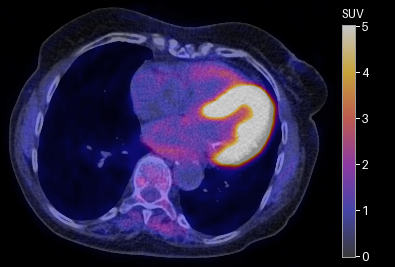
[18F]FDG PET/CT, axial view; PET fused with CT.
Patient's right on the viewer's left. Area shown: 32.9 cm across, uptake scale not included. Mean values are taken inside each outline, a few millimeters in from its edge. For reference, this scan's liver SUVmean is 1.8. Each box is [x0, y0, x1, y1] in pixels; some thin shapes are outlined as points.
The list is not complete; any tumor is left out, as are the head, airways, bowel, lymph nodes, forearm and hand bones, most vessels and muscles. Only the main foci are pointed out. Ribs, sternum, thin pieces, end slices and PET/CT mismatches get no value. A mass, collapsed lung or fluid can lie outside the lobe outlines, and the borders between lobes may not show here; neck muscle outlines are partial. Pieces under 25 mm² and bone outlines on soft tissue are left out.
The slice passes through the chest.
On this slice:
- Left lower lobe: [181, 162, 273, 234]; SUVmean about 0.5, well below the liver
- Right lower lobe: [38, 121, 148, 218]; SUVmean about 0.5, well below the liver
- Right middle lobe: [44, 42, 151, 129]; SUVmean about 0.3, well below the liver
- Left upper lobe: outline 269,87 276,98 280,127 273,169 246,161 262,149 271,132 275,106
- Myocardium: outline 235,87 251,87 265,96 270,110 268,125 247,154 236,160 220,160 215,157 214,150 230,152 254,134 260,123 260,102 253,95 241,95 216,108 192,106; over SUV 5, where the scale ends
- Left atrium: [143, 118, 211, 154]; SUVmean about 1.4, below the liver
- Right atrium: [131, 66, 185, 118]; SUVmean about 1.0, below the liver
- Left ventricle: [191, 96, 260, 151]; SUVmean about 3.9, well above the liver
- Right ventricle: [175, 62, 250, 106]; SUVmean about 1.7, similar to the liver
- Aorta: [174, 159, 203, 191]; SUVmean about 1.0, below the liver
- Left deep back muscles: [151, 213, 185, 238]; SUVmean about 1.7
- Right deep back muscles: [108, 210, 140, 231]; SUVmean about 1.2
- Sternum: [168, 41, 195, 57]
- Vertebrae (parts of two levels): [120, 156, 174, 218] and [143, 209, 151, 222]; SUVmean about 1.5
- Right ribs: [80, 33, 120, 52] and [47, 76, 59, 101] and [35, 113, 42, 135] and [32, 149, 37, 172] and [51, 207, 82, 228] and [101, 207, 119, 218]
- Left ribs: [254, 61, 279, 100] and [281, 122, 287, 143] and [275, 153, 282, 174] and [260, 189, 270, 209] and [176, 213, 188, 227] and [203, 232, 236, 243]